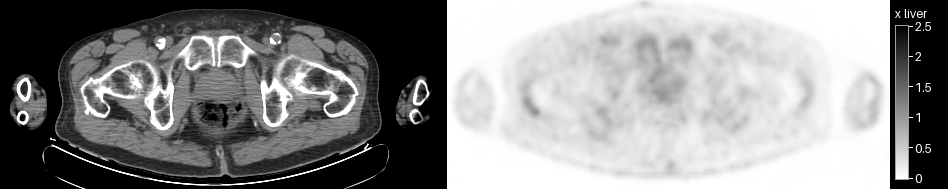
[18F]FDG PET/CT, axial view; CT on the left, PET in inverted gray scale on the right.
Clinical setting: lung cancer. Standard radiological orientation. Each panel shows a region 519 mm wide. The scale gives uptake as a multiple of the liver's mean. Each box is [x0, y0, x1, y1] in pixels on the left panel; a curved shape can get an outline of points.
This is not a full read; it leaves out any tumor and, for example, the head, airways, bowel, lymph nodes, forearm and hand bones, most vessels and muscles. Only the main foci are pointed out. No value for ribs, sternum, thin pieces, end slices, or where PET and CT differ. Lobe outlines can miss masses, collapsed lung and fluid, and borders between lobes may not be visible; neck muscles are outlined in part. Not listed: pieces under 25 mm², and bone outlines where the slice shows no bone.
Pelvic level.
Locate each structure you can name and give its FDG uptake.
| Structure | Location | Uptake |
|---|---|---|
| left femoral artery | [270, 33, 281, 44] | - |
| right femoral artery | [156, 38, 164, 47] | - |
| left femoral vein | [263, 37, 270, 46] | - |
| right femoral vein | [165, 37, 172, 46] | - |
| left gluteus maximus | [234, 117, 357, 164] | mean uptake 0.2 times the liver's |
| right gluteus maximus | [78, 116, 207, 165] | mean uptake 0.3 times the liver's |
| right gluteus medius | [73, 72, 81, 83] | - |
| left iliopsoas | [287, 34, 321, 58] | mean uptake 0.3 times the liver's |
| right iliopsoas | [124, 39, 151, 56] | mean uptake 0.5 times the liver's |
| left ischium | [261, 80, 292, 126] | mean uptake 0.5 times the liver's |
| left pubic bone | [217, 36, 253, 67] | mean uptake 0.7 times the liver's |
| right ischium | [144, 73, 172, 130] | mean uptake 0.5 times the liver's |
| right pubic bone | [178, 36, 213, 69] | mean uptake 0.8 times the liver's |
| left femur | [274, 55, 357, 116] | mean uptake 0.2 times the liver's |
| right femur | [81, 59, 158, 116] | mean uptake 0.3 times the liver's |